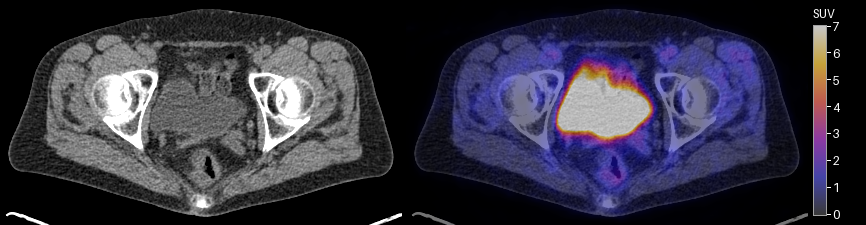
FDG PET/CT, axial slice; CT on the left, PET fused with CT on the right.
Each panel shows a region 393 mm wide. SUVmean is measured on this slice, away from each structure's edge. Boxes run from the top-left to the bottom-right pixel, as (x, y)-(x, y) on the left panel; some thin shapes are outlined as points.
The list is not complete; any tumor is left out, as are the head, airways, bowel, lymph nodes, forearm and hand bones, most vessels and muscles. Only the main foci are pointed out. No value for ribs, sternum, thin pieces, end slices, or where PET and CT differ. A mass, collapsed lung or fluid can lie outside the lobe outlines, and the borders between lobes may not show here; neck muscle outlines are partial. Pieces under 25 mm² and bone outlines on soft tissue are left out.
The slice passes through the pelvis.
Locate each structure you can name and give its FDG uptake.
| Structure | Location | Uptake |
|---|---|---|
| urinary bladder | (153, 80)-(244, 134) | peak above SUV 7, the top of the scale |
| left external iliac or femoral artery | (261, 44)-(271, 55) | - |
| right external iliac or femoral artery | (136, 44)-(148, 54) | - |
| left external iliac or femoral vein | (253, 50)-(263, 64) | - |
| right external iliac or femoral vein | (146, 48)-(155, 63) | - |
| left gluteus maximus | outline (349, 128) (354, 128) (359, 142) (357, 152) (351, 157) (251, 191) (231, 195) (224, 191) (230, 179) (254, 172) (301, 145) (335, 138) | SUVmean 0.6 |
| right gluteus maximus | outline (56, 128) (109, 145) (155, 170) (168, 173) (177, 182) (177, 191) (164, 194) (123, 175) (59, 154) (50, 143) (50, 136) | SUVmean 0.7 |
| left gluteus medius | (324, 79)-(351, 134) | SUVmean 1.0 |
| right gluteus medius | (49, 75)-(75, 127) | SUVmean 0.9 |
| left gluteus minimus | (312, 70)-(334, 126) | SUVmean 1.2 |
| right gluteus minimus | (69, 87)-(100, 126) | SUVmean 1.1 |
| left iliopsoas | (263, 45)-(303, 72) | SUVmean 1.0 |
| right iliopsoas | (104, 42)-(142, 66) | SUVmean 1.0 |
| left hip bone around the acetabulum | (249, 71)-(308, 152) | SUVmean 0.7 |
| right hip bone around the acetabulum | (104, 70)-(157, 149) | SUVmean 0.7 |
| coccyx or lowest sacrum | (196, 195)-(206, 206) | - |
| left femur | (276, 76)-(311, 117) | SUVmean 0.6 |
| right femur | (94, 73)-(131, 115) | SUVmean 0.6 |
On PET there is increased uptake at (150, 65)-(245, 139), in or next to the urinary bladder (peak above SUV 7, the top of the scale).